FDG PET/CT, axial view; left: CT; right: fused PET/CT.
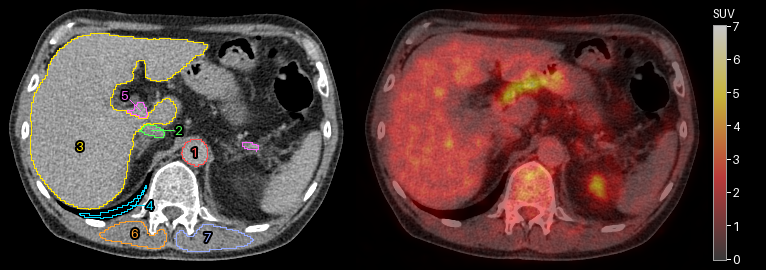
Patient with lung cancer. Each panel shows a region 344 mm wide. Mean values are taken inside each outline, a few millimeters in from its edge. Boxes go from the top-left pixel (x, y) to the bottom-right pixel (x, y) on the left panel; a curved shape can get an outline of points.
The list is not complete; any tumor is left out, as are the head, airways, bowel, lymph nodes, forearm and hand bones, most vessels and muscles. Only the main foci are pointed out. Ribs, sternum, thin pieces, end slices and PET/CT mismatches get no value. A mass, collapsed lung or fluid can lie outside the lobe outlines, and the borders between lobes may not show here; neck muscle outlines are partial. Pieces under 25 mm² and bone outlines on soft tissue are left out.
Lower chest and upper abdomen.
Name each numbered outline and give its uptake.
1: aorta, mean SUV 1.8
2: IVC
3: liver, mean SUV 2.1
4: lower lobe of the right lung
5: portal or splenic vein
6: right paraspinal muscles, mean SUV 1.0
7: left paraspinal muscles, mean SUV 1.2
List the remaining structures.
Left adrenal: (224, 144) to (232, 160)
Right adrenal: (134, 135) to (152, 157)
Spleen: (261, 132) to (320, 212)
Stomach with its contents: (179, 58) to (246, 123); mean SUV 2.4; in or next to it: SUV up to 5.9 here
Vertebra: (147, 162) to (198, 234); mean SUV 2.9
Right ribs: (28, 75) to (38, 89) and (22, 121) to (27, 137) and (37, 181) to (49, 197) and (133, 205) to (146, 217) and (87, 219) to (103, 226)
Left ribs: (318, 64) to (327, 95) and (324, 121) to (329, 135) and (305, 182) to (317, 198) and (200, 209) to (216, 220) and (247, 224) to (267, 231)
A focus of increased uptake lies in the lower chest or upper abdomen, left of the midline, at (236, 178) to (245, 194); SUV up to 5.0 here.